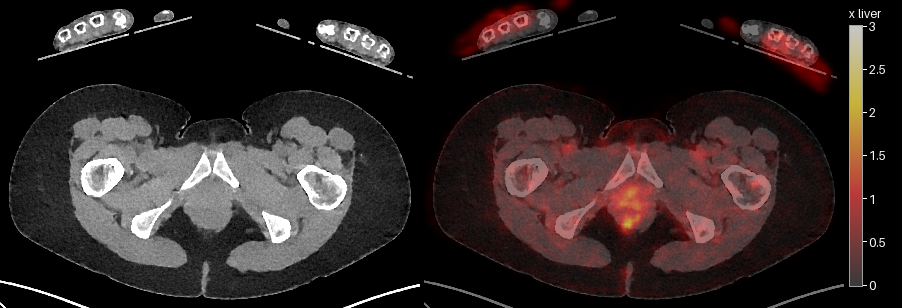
[18F]FDG PET/CT, axial slice; left: CT; right: fused PET/CT.
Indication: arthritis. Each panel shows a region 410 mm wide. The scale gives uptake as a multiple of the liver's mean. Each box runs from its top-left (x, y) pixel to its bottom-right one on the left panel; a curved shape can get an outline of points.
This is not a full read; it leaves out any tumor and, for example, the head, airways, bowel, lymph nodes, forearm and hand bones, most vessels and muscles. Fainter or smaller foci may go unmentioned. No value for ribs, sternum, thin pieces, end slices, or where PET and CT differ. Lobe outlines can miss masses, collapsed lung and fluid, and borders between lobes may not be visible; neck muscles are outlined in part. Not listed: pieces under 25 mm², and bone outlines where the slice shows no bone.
Pelvic level.
Outlined structures:
Left gluteus maximus: (232, 213) to (337, 271); about 0.3 x liver
Right gluteus maximus: outline (75, 193) (102, 205) (123, 232) (138, 239) (171, 242) (183, 253) (183, 260) (177, 265) (158, 265) (124, 257) (109, 248) (87, 231) (75, 214); about 0.3 x liver
Left iliopsoas muscle: (289, 150) to (310, 166); about 0.3 x liver
Right iliopsoas muscle: (118, 149) to (131, 163)
Left ischium: (260, 210) to (290, 243); about 0.5 x liver
Left pubis: (214, 152) to (239, 191); about 0.5 x liver
Right ischium and pubis: outline (203, 153) (210, 164) (210, 172) (178, 195) (157, 216) (148, 237) (135, 234) (132, 219) (173, 198) (180, 185) (194, 172); about 0.5 x liver
Left femur: (298, 164) to (346, 210); about 0.4 x liver
Right femur: (81, 157) to (123, 196); about 0.4 x liver